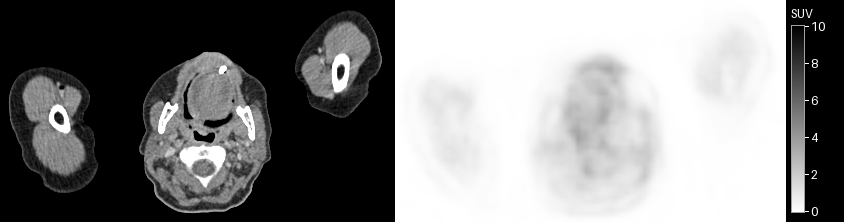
PET/CT with FDG, axial slice; CT on the left, PET in inverted gray scale on the right.
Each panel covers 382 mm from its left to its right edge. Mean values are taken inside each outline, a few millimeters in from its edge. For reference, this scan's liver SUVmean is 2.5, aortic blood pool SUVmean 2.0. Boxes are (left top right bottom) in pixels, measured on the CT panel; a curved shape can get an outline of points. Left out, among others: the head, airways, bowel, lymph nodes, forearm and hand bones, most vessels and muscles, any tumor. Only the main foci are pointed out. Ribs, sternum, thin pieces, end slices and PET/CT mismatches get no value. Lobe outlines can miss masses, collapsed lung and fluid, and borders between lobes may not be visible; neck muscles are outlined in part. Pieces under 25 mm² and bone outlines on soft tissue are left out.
Level of the upper cervical spine.
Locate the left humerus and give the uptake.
At (332 52 348 91); mean SUV 0.7.
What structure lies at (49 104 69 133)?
Right humerus, mean SUV 0.6.
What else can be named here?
Cervical vertebrae (parts of two levels): (185 147 224 166) and (180 150 184 160) and (199 176 210 186)
There is a focus of increased uptake at the level of the upper neck, right of the midline, in front of the spine (SUV up to 3.6 here), at (179 130 185 141).